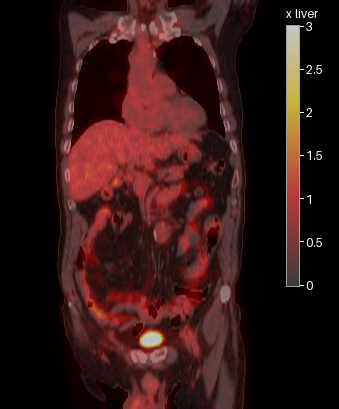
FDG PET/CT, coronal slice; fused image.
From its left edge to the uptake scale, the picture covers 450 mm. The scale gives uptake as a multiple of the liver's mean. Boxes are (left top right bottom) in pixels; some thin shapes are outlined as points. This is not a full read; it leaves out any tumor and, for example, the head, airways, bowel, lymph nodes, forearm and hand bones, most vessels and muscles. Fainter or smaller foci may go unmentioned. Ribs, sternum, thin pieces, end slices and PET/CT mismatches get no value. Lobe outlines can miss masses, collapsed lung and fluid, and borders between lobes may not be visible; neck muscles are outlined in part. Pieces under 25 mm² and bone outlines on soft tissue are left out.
The plane lies in the middle of the trunk.
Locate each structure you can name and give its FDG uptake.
On this slice:
- Urinary bladder: (140 331 160 346); peak above 3 times the liver's mean, the top of the scale
- Liver: (70 119 199 199); here 1.0 times the whole liver's mean
- Right lower lobe: (72 134 79 143)
- Right middle lobe: (73 87 126 133); mean uptake 0.2 times the liver's
- Left upper lobe: (158 37 224 133); mean uptake 0.2 times the liver's
- Right upper lobe: (76 41 130 96); mean uptake 0.2 times the liver's
- Pancreas: (164 165 185 180) and (133 178 148 196); mean uptake 0.8 times the liver's
- Stomach: (177 144 200 161); mean uptake 0.7 times the liver's
- Myocardium: (157 97 206 133); mean uptake 0.5 times the liver's
- Right atrium: (121 91 152 133); mean uptake 0.8 times the liver's
- Left ventricle: (168 103 200 127) and (159 103 164 111); mean uptake 0.6 times the liver's
- Right ventricle: (150 112 162 130)
- Aorta: (128 50 159 105) and (154 222 169 243); mean uptake 0.7 times the liver's
- Left external iliac or femoral artery: (188 331 198 355)
- Left external iliac or femoral vein: (185 340 190 352)
- Portal and splenic vein: outline 127,162 133,162 133,168 135,171 140,172 141,175 146,175 147,178 150,178 150,183 147,183 144,177 135,177 134,174 131,174 131,172 128,171 and (158 172 165 180) and (121 162 125 164)
- Main pulmonary artery: (153 75 175 99); mean uptake 0.7 times the liver's
- Left iliopsoas: (204 297 221 346); mean uptake 0.3 times the liver's
- Left pubic bone near the pubic tubercle: (150 350 166 361)
- Left ilium: (220 287 230 302)
- Right pubic bone near the pubic tubercle: (131 350 146 361)
- Left clavicle: (160 12 175 30); mean uptake 0.4 times the liver's
- Right clavicle: (118 19 134 36); mean uptake 0.4 times the liver's
- Sternum: (151 28 164 40)
- Right ribs: (110 34 118 43) and (89 41 96 49) and (77 59 81 71) and (72 81 77 90) and (70 103 73 111) and (69 122 73 130) and (64 140 70 152) and (65 169 69 180) and (68 200 71 205)
- Left ribs: (195 41 200 46) and (209 56 213 68) and (217 81 221 93) and (220 106 224 115) and (224 122 229 130) and (231 140 235 152) and (233 172 238 180)